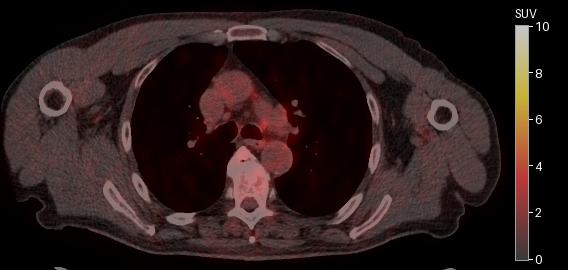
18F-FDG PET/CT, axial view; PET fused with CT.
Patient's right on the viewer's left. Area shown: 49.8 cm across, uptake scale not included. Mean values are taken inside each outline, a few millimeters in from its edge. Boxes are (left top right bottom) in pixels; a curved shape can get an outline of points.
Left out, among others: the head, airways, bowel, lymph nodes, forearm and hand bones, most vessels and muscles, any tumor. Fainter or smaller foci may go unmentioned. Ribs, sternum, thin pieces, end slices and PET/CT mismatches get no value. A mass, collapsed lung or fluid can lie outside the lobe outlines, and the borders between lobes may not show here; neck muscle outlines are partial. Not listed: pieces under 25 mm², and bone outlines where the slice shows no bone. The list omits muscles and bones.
The slice passes through the chest.
On this slice:
Left lower lobe: (275 166 364 215); SUVmean about 0.4
Right lower lobe: outline 231,144 233,149 223,170 223,186 216,199 196,211 178,211; SUVmean about 0.4
Left upper lobe: (234 41 370 177); SUVmean about 0.4
Right upper lobe: (131 46 230 209); SUVmean about 0.4
Aorta: (215 70 253 105) and (261 139 293 174); SUVmean about 1.7
Pulmonary artery: (258 104 285 131)